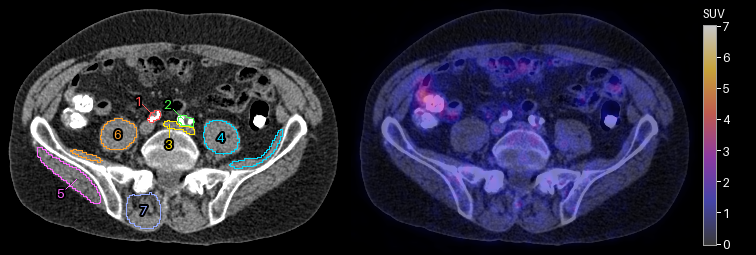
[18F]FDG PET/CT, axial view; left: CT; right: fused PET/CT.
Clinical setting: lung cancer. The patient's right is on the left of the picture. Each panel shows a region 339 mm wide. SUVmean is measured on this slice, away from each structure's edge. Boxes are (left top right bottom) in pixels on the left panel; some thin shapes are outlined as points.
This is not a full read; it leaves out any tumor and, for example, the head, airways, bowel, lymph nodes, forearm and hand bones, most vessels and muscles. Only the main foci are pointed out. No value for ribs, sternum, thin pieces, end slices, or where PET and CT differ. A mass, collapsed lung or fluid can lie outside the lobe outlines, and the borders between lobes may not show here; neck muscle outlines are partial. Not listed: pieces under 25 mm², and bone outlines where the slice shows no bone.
Pelvic level.
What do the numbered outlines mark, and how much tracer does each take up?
1: right iliac artery
2: left common iliac artery
3: left iliac vein
4: left psoas and iliacus, SUVmean 1.0
5: right gluteus medius, SUVmean 0.6
6: right psoas and iliacus, SUVmean 0.7
7: right deep back muscles, SUVmean 0.8
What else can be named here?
Right common iliac vein: (140 121 153 134)
Left deep back muscles: (172 198 205 230); SUVmean 0.8
Left gluteus medius: outline 297,144 302,146 302,153 296,171 242,210 232,211 230,204 240,187 282,160; SUVmean 0.6
Left ilium: outline 294,114 299,114 305,121 305,133 293,148 270,166 244,179 229,198 223,219 210,225 209,203 215,199 232,170 256,169 265,163 280,146 287,121; SUVmean 1.1
Right ilium: outline 37,115 45,118 54,139 69,154 105,167 122,201 120,219 107,213 97,183 85,171 52,153 33,137 30,123; SUVmean 1.2
Sacrum: (172 163 228 191) and (107 166 151 185) and (147 160 160 166); SUVmean 1.4
Vertebra: (141 130 199 157) and (141 184 149 191) and (189 186 194 191); SUVmean 1.7